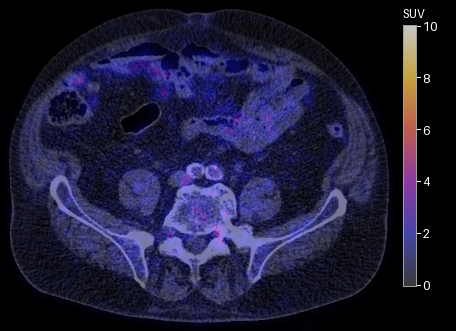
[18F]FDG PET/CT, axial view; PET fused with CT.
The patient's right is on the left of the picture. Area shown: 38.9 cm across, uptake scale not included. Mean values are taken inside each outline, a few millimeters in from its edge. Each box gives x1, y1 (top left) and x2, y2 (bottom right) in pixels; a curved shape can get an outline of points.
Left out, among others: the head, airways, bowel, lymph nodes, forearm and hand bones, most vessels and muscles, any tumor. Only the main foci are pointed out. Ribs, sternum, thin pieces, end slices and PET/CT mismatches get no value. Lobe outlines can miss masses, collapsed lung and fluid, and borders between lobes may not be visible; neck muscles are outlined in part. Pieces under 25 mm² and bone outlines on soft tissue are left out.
Pelvic level.
Outlined structures:
Left common iliac artery: x1=206 y1=165 x2=223 y2=180
Right common iliac artery: x1=187 y1=164 x2=205 y2=178
Right common iliac vein: x1=167 y1=173 x2=183 y2=187
Left deep back muscles: x1=204 y1=262 x2=245 y2=300; SUVmean 0.8
Right deep back muscles: x1=152 y1=258 x2=188 y2=298; SUVmean 0.8
Left gluteus medius: x1=266 y1=221 x2=340 y2=273; SUVmean 0.7
Right gluteus medius: outline 49,208 55,208 105,239 122,254 128,267 125,272 81,255 59,240 50,224; SUVmean 1.0
Left psoas: x1=241 y1=179 x2=279 y2=216; SUVmean 1.4
Left iliacus: outline 320,196 323,196 323,201 319,210 306,223 275,235 264,233 308,210
Right psoas: x1=121 y1=171 x2=159 y2=210; SUVmean 1.4
Right iliacus: outline 79,197 83,197 93,207 117,217 125,227 115,229 101,223 83,206; SUVmean 1.0
Left ilium: outline 333,188 339,188 345,197 342,215 276,249 263,264 259,278 250,283 247,267 250,247 256,239 280,238 299,230 320,212; SUVmean 1.4
Right ilium: outline 59,173 66,177 77,203 98,224 118,234 134,231 143,247 148,268 145,286 135,280 122,250 102,233 58,206 50,192 50,182; SUVmean 1.6
Sacrum: x1=135 y1=230 x2=154 y2=247 and x1=236 y1=234 x2=255 y2=247
Vertebra: x1=164 y1=184 x2=249 y2=281; SUVmean 1.8